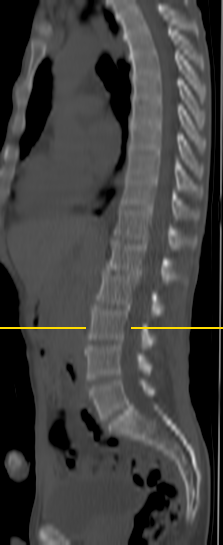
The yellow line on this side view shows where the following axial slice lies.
The line crosses the L3 vertebral body.
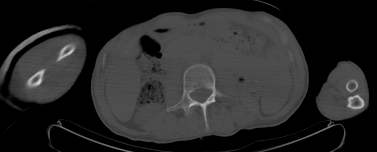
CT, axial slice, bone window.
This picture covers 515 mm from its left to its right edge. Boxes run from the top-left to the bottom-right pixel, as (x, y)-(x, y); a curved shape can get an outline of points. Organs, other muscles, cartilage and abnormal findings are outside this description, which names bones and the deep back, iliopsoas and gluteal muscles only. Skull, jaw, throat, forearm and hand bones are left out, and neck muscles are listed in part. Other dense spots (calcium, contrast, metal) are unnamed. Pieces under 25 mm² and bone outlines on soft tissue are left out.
Anatomy:
L3 vertebra: outline (194, 65) (204, 65) (210, 68) (214, 77) (214, 88) (223, 95) (215, 96) (214, 101) (205, 107) (207, 128) (200, 105) (192, 105) (187, 114) (182, 107) (167, 111) (181, 100) (184, 73)
Left deep back muscles: (210, 101)-(251, 131)
Right deep back muscles: (152, 112)-(203, 136)
Left psoas: (216, 68)-(236, 92)
Right psoas: (163, 74)-(179, 102)